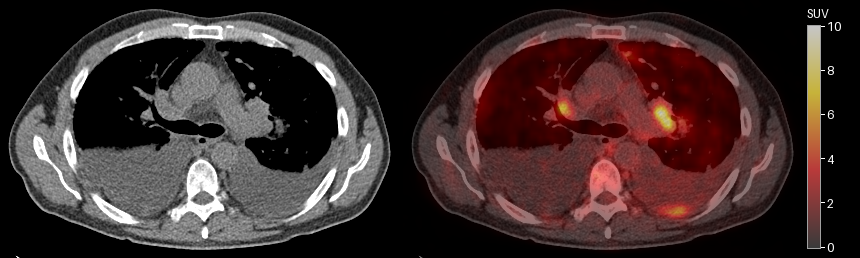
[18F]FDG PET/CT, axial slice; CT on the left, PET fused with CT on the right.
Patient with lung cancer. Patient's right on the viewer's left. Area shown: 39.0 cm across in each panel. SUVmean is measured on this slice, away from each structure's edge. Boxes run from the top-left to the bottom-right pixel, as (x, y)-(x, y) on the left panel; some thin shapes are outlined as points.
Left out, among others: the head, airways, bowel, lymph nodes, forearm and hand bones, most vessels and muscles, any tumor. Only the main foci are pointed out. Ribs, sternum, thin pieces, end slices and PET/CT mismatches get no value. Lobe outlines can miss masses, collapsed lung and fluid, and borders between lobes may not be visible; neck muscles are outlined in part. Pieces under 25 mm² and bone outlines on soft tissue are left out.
The slice passes through the chest.
On this slice:
- Right upper lobe: (74, 38)-(203, 151); SUVmean about 1.5
- Aorta: (182, 61)-(218, 99) and (211, 141)-(238, 168); SUVmean about 1.7
- Pulmonary artery: (214, 85)-(258, 133); SUVmean about 2.0
- Left deep back muscles: (210, 214)-(247, 236); SUVmean about 0.9
- Right deep back muscles: (165, 214)-(199, 236); SUVmean about 0.8
- Left scapula: outline (368, 144) (370, 146) (369, 155) (363, 167) (354, 172) (345, 189) (336, 198) (331, 199) (342, 187) (348, 170) (360, 160)
- Right scapula: outline (35, 136) (42, 140) (48, 158) (61, 172) (66, 184) (78, 193) (78, 197) (64, 186) (53, 166) (38, 157) (34, 149)
- Sternum: (187, 25)-(224, 38)
- Vertebrae (parts of two levels): (171, 160)-(224, 221) and (201, 226)-(207, 238); SUVmean about 2.8
- Right ribs: (113, 32)-(141, 51) and (71, 69)-(87, 99) and (63, 131)-(75, 171) and outline (94, 197) (98, 197) (108, 205) (129, 214) (138, 222) (117, 221) (100, 208)
- Left ribs: (266, 35)-(279, 45) and (316, 63)-(335, 87) and (337, 109)-(347, 136) and outline (333, 169) (332, 179) (318, 201) (298, 216) (288, 219) (304, 210) (308, 198)
Focal uptake in the chest, left of the midline, next to the pulmonary artery, at (248, 99)-(289, 142): peak SUV 9.7 in this picture. There is a focus of increased uptake in the chest, right of the midline (peak SUV 7.2 in this picture), at (150, 97)-(170, 119). A focus of increased uptake lies in the chest, left of the midline, at (255, 203)-(288, 217); peak SUV 5.9 in this picture. A focus of increased uptake lies in the chest, left of the midline, at (214, 45)-(238, 64); peak SUV 4.3 in this picture. Focal uptake in the chest, left of the midline, next to the pulmonary artery, at (233, 134)-(253, 141): peak SUV 3.7 in this picture. There is a focus of increased uptake in the chest, near the midline, next to the aorta (peak SUV 3.6 in this picture), at (202, 143)-(210, 155).